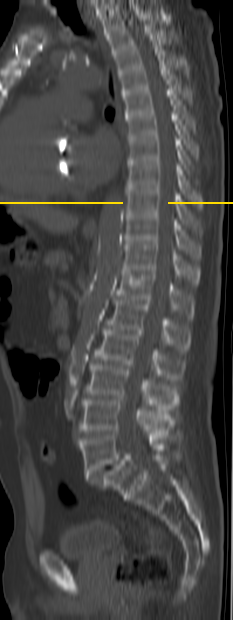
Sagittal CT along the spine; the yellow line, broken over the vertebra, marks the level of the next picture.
The line runs through the body of T9.
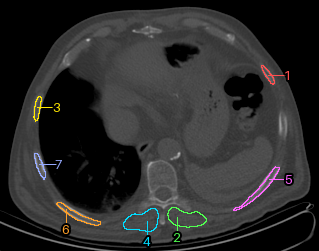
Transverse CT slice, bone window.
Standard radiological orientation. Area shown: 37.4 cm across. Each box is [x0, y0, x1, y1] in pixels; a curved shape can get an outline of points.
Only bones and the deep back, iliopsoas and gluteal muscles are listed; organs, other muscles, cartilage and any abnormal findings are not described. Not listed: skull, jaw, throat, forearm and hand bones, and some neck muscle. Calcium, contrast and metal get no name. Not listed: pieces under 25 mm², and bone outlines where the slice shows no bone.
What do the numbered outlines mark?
1: left 7th rib
2: left deep back muscles
3: right 7th rib
4: right deep back muscles
5: left 9th rib
6: right 9th rib
7: right 8th rib
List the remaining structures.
Part of T8: [159, 215, 164, 224]
T9 vertebra: [139, 160, 189, 212]
Left 8th rib: [279, 112, 286, 137]